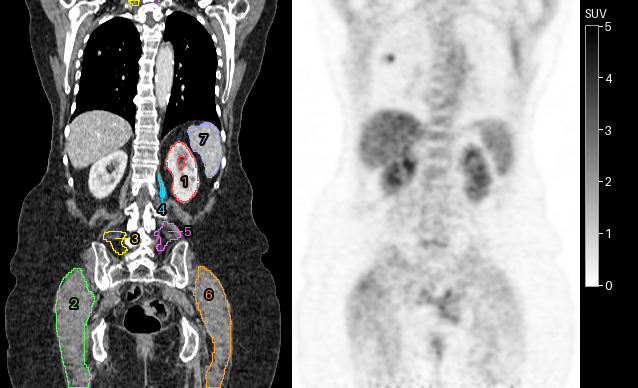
FDG PET/CT, coronal slice; left: CT; right: PET, darker meaning more uptake.
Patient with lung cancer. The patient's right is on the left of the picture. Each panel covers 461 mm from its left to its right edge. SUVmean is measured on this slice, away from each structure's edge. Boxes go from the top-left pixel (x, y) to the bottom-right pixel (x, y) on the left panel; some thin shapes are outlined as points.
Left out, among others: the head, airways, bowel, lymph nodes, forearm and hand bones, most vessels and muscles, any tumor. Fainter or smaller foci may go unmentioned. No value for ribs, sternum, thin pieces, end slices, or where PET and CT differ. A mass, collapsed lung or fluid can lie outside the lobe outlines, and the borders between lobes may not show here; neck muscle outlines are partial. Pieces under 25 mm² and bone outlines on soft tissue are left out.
The plane lies in the back part of the trunk.
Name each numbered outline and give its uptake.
1: left kidney, SUVmean 2.6
2: right gluteus maximus, SUVmean 1.2
3: right deep back muscles
4: left psoas
5: left deep back muscles, SUVmean 0.5
6: left gluteus maximus, SUVmean 0.9
7: spleen, SUVmean 2.1
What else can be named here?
Right kidney: (88, 150) to (126, 198); SUVmean 2.8
Liver: (67, 111) to (131, 168); SUVmean 2.5
Left lower lobe: (162, 54) to (219, 136); SUVmean 0.5
Right lower lobe: (71, 49) to (140, 130); SUVmean 0.5
Left upper lobe: (164, 13) to (216, 70); SUVmean 0.4
Right upper lobe: (83, 17) to (139, 66); SUVmean 0.5
Aorta: (155, 47) to (172, 108); SUVmean 1.8
Left gluteus medius: (187, 249) to (197, 275)
Right gluteus medius: (84, 247) to (94, 275); SUVmean 1.0
Right psoas: (120, 176) to (129, 203)
Left ilium: (170, 240) to (187, 288); SUVmean 1.2
Left hip bone: (179, 317) to (197, 361); SUVmean 0.8
Right ilium: (92, 242) to (108, 290); SUVmean 1.2
Right hip bone: (92, 321) to (105, 361); SUVmean 1.0
Sacrum: (107, 257) to (175, 286); SUVmean 1.0
Left clavicle: (199, 0) to (210, 6)
Right clavicle: (97, 0) to (103, 3)
Left humerus: (228, 0) to (248, 20); SUVmean 0.5
Right humerus: (60, 0) to (75, 8); SUVmean 0.4
Left scapula: outline (209, 4) (211, 6) (225, 7) (228, 14) (235, 21) (233, 30) (233, 68) (228, 95) (224, 100) (222, 100) (222, 96) (226, 87) (225, 39) (220, 22) (215, 16) (210, 16) (205, 12) (205, 7); SUVmean 0.8
Right scapula: outline (79, 0) (87, 0) (88, 2) (89, 0) (96, 0) (98, 6) (95, 12) (86, 14) (76, 28) (67, 66) (66, 74) (69, 91) (66, 93) (64, 83) (66, 67) (63, 58) (67, 34) (70, 31) (69, 11); SUVmean 0.9
Vertebrae (parts of 18 levels): (143, 0) to (152, 3) and (162, 0) to (170, 6) and (139, 4) to (159, 14) and (125, 6) to (130, 8) and (153, 13) to (163, 20) and (134, 15) to (145, 21) and (142, 24) to (161, 38) and (143, 39) to (159, 50) and (140, 51) to (155, 63) and (139, 62) to (153, 74) and (137, 75) to (152, 85) and (137, 86) to (154, 98) and (137, 99) to (155, 113) and (135, 114) to (158, 126) and (134, 129) to (158, 143) and (132, 146) to (157, 162) and (132, 165) to (155, 181) and (132, 184) to (139, 194) and (149, 186) to (154, 194) and (124, 202) to (138, 228) and outline (148, 202) (152, 204) (156, 212) (163, 212) (166, 216) (149, 216) (150, 226) (148, 228) (150, 230) (146, 231) (142, 216) and (127, 219) to (131, 230) and (151, 219) to (154, 228) and (128, 227) to (150, 246) and (125, 240) to (127, 243) and (129, 242) to (152, 258); SUVmean 1.6
Right ribs: (120, 13) to (131, 18) and (99, 15) to (111, 23) and (137, 24) to (141, 31) and (84, 34) to (88, 42) and (78, 51) to (82, 57) and (76, 60) to (79, 68) and (75, 71) to (80, 80) and (74, 84) to (78, 95) and (71, 103) to (74, 113) and (65, 126) to (68, 138) and (63, 156) to (66, 164) and (69, 178) to (72, 185)
Left ribs: (165, 9) to (170, 14) and (196, 15) to (203, 23) and (160, 22) to (164, 29) and (212, 36) to (216, 42) and (216, 49) to (220, 55) and (218, 60) to (221, 66) and (216, 71) to (219, 78) and (214, 86) to (217, 96) and (216, 105) to (219, 115) and (221, 131) to (224, 140) and (222, 157) to (225, 166) and (214, 182) to (218, 186)
Increased uptake in or close to the right kidney lies at (112, 161) to (119, 168); peak SUV 4.3 in this picture.